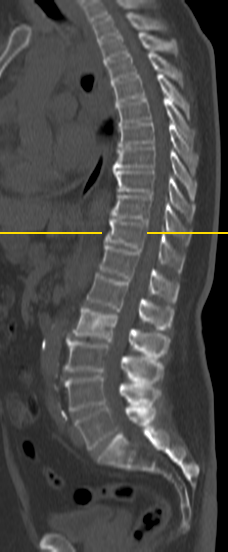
Sagittal CT along the spine; the yellow line, broken over the vertebra, marks the level of the next picture.
The line runs through the body of T11.
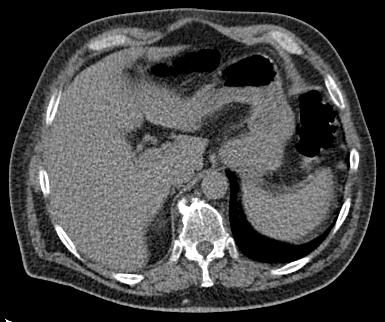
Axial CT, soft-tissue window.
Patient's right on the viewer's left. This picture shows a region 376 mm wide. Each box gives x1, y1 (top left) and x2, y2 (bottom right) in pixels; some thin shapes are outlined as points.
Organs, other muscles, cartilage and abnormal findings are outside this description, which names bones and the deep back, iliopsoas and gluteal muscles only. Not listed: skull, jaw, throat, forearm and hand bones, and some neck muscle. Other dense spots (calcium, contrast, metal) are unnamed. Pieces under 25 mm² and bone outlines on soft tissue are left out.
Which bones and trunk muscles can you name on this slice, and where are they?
Labeled structures:
- Part of T10: x1=198 y1=260 x2=211 y2=285
- T11 vertebra: x1=180 y1=202 x2=226 y2=258
- Left 7th rib: x1=325 y1=75 x2=344 y2=107
- Left 8th rib: x1=351 y1=149 x2=358 y2=168
- Left 9th rib: x1=336 y1=198 x2=349 y2=230
- Left 10th rib: x1=273 y1=257 x2=309 y2=274
- Left 11th rib: x1=225 y1=238 x2=235 y2=252
- Right 7th rib: x1=46 y1=92 x2=61 y2=120
- Right 8th rib: x1=40 y1=169 x2=48 y2=193
- Right 9th rib: x1=56 y1=224 x2=78 y2=256
- Right 10th rib: x1=112 y1=274 x2=142 y2=282
- Right 11th rib: x1=172 y1=240 x2=182 y2=258
- Left deep back muscles: x1=211 y1=263 x2=259 y2=285
- Right deep back muscles: x1=145 y1=265 x2=199 y2=291